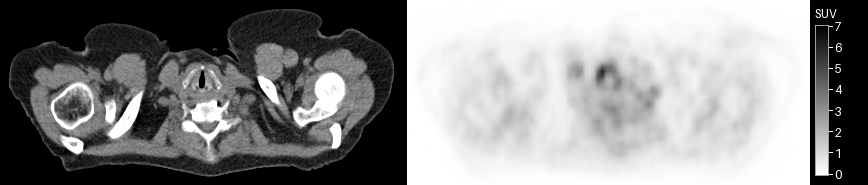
FDG PET/CT, axial slice; left: CT; right: PET, darker meaning more uptake.
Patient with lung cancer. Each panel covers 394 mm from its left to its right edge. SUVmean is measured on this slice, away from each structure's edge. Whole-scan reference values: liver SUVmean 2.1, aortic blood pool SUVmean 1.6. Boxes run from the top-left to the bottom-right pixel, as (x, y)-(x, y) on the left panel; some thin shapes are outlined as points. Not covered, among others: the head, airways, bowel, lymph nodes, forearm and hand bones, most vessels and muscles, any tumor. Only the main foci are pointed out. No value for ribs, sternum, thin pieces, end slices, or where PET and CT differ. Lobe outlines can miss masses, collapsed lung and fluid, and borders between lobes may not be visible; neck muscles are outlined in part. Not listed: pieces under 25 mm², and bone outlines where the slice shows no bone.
Level of the lower cervical spine.
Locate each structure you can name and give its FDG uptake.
[{"structure": "left deep back muscles (part)", "location": "(217, 134)-(244, 154)", "uptake": "SUVmean 1.4"}, {"structure": "right deep back muscles (part)", "location": "(173, 132)-(201, 153)", "uptake": "SUVmean 1.1"}, {"structure": "left clavicle", "location": "(258, 76)-(279, 105)"}, {"structure": "right clavicle", "location": "outline (140, 92) (142, 94) (130, 125) (121, 134) (110, 137) (107, 129) (122, 117)", "uptake": "SUVmean 1.2"}, {"structure": "left humerus", "location": "(314, 72)-(345, 105)", "uptake": "SUVmean 0.9"}, {"structure": "right humerus", "location": "(51, 82)-(93, 129)", "uptake": "SUVmean 0.8"}, {"structure": "left scapula", "location": "(294, 100)-(339, 125) and (330, 123)-(341, 147)", "uptake": "SUVmean 1.1"}, {"structure": "right scapula", "location": "(61, 136)-(82, 153) and (104, 103)-(115, 127)", "uptake": "SUVmean 1.0"}, {"structure": "cervical vertebrae (parts of two levels)", "location": "(179, 100)-(231, 121) and outline (230, 118) (239, 118) (239, 120) (230, 127) (217, 131) (209, 144) (199, 131) (182, 127) (184, 121) (190, 121) (202, 134) (212, 134) (220, 121)", "uptake": "SUVmean 2.7"}]
There is a focus of increased uptake in the lower neck, near the midline, in front of the spine (peak SUV 6.1 in this picture), at (188, 63)-(214, 89). Focal uptake in the lower neck, right of the midline, in front of the spine, at (169, 69)-(174, 75): peak SUV 3.1 in this picture.